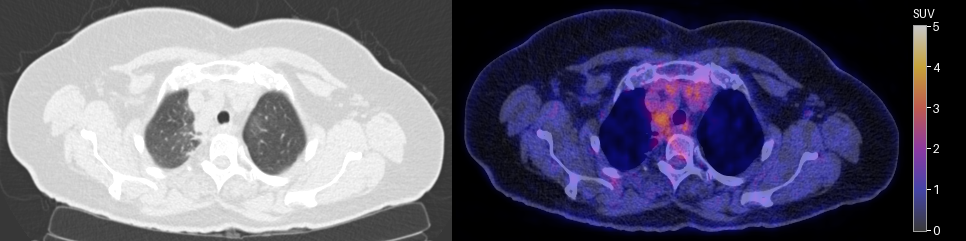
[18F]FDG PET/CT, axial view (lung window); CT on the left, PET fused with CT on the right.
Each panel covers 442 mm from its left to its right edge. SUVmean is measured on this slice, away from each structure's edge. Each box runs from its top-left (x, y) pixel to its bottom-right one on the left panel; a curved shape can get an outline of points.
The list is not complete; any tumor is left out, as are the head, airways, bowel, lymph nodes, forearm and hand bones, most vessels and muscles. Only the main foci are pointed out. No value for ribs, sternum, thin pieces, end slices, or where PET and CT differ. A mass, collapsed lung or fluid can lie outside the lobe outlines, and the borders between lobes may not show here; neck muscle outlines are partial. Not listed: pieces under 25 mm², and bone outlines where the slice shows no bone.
Level of the thoracic inlet.
Upper lobe of the left lung, (243, 91) to (305, 175), mean SUV 0.6. The upper lobe of the right lung is at (144, 89) to (199, 168), mean SUV 0.7. Left paraspinal muscles (225, 177) to (256, 201): mean SUV 0.7. The right paraspinal muscles are at (178, 174) to (214, 199), mean SUV 1.0. Left scapula: outline (349, 152) (360, 153) (361, 156) (347, 163) (328, 191) (322, 188) (315, 194) (313, 205) (286, 202) (290, 193) (309, 191) (331, 182) (340, 172). The right scapula is at outline (82, 130) (94, 134) (96, 152) (112, 170) (124, 176) (148, 180) (154, 187) (128, 180) (122, 184) (119, 195) (114, 196) (109, 190) (114, 181) (113, 175) (95, 156) (93, 144) (81, 134). The sternum is at (198, 59) to (252, 81). The vertebra is at (203, 134) to (251, 188), mean SUV 1.6. The right ribs are at outline (178, 66) (186, 67) (185, 75) (180, 79) (177, 88) (166, 88) (158, 101) (161, 86) and (135, 137) to (143, 151) and (148, 168) to (164, 176). Left ribs: (267, 74) to (293, 101) and (306, 140) to (316, 161) and (240, 150) to (244, 158) and (252, 166) to (285, 184).